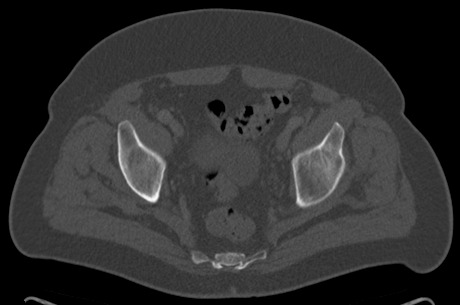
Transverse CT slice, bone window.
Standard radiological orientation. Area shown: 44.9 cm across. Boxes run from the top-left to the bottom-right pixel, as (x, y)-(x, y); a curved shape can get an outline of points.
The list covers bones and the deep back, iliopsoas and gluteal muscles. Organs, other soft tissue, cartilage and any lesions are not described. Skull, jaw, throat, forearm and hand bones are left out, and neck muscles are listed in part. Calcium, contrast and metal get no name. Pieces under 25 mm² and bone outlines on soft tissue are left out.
The slice passes through the pelvis.
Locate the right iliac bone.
At (118, 121)-(165, 202).
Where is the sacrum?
At (192, 250)-(266, 269).
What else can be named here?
Right iliopsoas muscle: (109, 104)-(169, 151)
Left gluteus maximus: outline (404, 199) (411, 204) (412, 222) (402, 234) (329, 246) (286, 268) (276, 269) (269, 265) (270, 255) (279, 246) (313, 227) (386, 209)
Right gluteus minimus: (90, 124)-(131, 194)
Left gluteus minimus: outline (353, 129) (363, 130) (368, 136) (368, 166) (345, 197) (329, 202) (352, 162)
Left iliopsoas muscle: (293, 101)-(354, 148)
Right gluteus maximus: outline (53, 195) (73, 206) (131, 221) (160, 233) (185, 253) (188, 266) (176, 268) (157, 255) (132, 246) (53, 225) (47, 217) (47, 201)
Right gluteus medius: (53, 132)-(108, 205)
Left gluteus medius: (350, 133)-(395, 209)
Left iliac bone and acetabulum: (292, 123)-(345, 208)